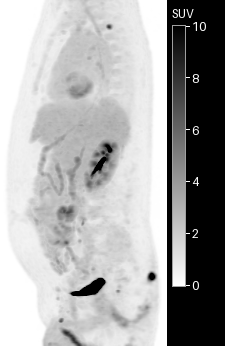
FDG PET maximum intensity projection (MIP), seen from the left side, shoulders to thighs, in inverted gray scale.
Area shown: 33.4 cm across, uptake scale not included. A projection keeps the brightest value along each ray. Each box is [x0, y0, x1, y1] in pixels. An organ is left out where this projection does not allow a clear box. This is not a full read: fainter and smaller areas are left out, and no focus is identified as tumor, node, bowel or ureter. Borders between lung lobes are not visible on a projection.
Heart, [41, 65, 98, 105], peak SUV 5.4 in this picture. Spleen, [79, 97, 129, 144], projected value about SUV 2.8. Urinary bladder [67, 276, 106, 297]: peak over SUV 10, where the scale ends. Kidney region, [71, 135, 119, 200], peak over SUV 10, where the scale ends.
A focus of increased uptake lies at the level of the region below the hip bones, at [60, 328, 85, 345]; peak SUV 8.4 in this picture. A focus of increased uptake lies at the level of the chest, at [105, 23, 112, 29]; peak SUV 7.7 in this picture. Increased uptake at the level of the abdomen covers [67, 157, 80, 185] (peak SUV 5.6 in this picture).
Further areas of uptake project over the abdomen or pelvis at [56, 205, 74, 221], [146, 271, 156, 282], [111, 311, 122, 321], [54, 164, 62, 179], [60, 224, 69, 233] and [60, 239, 68, 245]; highest among them: peak over SUV 10, where the scale ends.